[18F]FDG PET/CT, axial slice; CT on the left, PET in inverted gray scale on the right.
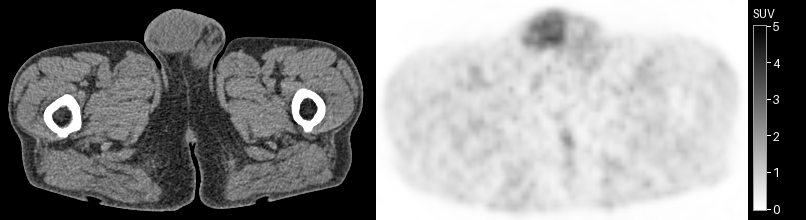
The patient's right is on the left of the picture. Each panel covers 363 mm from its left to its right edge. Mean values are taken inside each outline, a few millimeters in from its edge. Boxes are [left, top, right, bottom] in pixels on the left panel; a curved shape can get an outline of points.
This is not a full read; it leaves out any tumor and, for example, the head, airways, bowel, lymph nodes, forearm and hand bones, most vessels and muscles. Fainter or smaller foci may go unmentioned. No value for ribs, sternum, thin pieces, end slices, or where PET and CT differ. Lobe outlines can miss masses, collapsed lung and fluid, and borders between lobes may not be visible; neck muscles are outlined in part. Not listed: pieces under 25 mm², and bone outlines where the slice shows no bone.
Upper thighs.
The left gluteus maximus is at [236, 144, 329, 193], mean SUV 0.7. The right gluteus maximus is at [42, 150, 155, 199], mean SUV 0.7. Left femur [292, 88, 325, 131]: mean SUV 0.4. The right femur is at [44, 94, 81, 137], mean SUV 0.8.